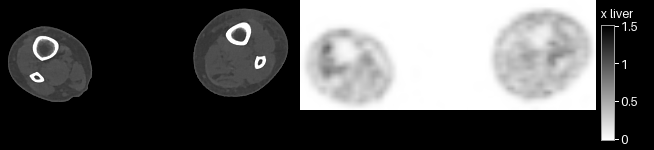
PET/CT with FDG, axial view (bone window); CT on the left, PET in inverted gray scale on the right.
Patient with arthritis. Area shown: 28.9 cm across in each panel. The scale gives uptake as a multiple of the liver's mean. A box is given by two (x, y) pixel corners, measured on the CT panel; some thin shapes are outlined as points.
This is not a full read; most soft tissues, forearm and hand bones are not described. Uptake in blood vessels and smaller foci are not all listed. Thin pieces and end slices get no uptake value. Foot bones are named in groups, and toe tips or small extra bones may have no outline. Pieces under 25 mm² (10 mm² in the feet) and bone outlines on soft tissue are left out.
Lower legs.
[{"structure": "left fibula", "location": "(254, 55)-(266, 68)"}, {"structure": "right fibula", "location": "(30, 71)-(43, 82)"}, {"structure": "left tibia", "location": "(225, 22)-(252, 45)", "uptake": "mean uptake 0.1 times the liver's"}, {"structure": "right tibia", "location": "(32, 35)-(58, 59)", "uptake": "mean uptake 0.1 times the liver's"}]